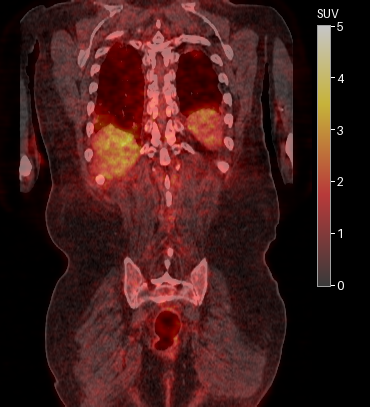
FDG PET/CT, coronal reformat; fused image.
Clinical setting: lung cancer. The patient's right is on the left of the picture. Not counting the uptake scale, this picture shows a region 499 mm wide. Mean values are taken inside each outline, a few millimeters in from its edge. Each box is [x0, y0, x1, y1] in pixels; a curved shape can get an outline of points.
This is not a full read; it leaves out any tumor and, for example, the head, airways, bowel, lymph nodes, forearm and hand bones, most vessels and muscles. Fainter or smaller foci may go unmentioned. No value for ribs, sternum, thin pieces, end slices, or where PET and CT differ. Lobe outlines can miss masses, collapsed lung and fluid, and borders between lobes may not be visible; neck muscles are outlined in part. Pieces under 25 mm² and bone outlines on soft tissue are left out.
The plane lies in the back part of the trunk.
| Structure | Location | Uptake |
|---|---|---|
| liver | [93, 126, 135, 175] | mean SUV 2.7 |
| lower lobe of the left lung | [176, 51, 221, 115] | mean SUV 0.9 |
| lower lobe of the right lung | [94, 54, 142, 143] | mean SUV 1.1 |
| upper lobe of the right lung | [99, 43, 135, 76] and [130, 68, 140, 78] | mean SUV 1.1 |
| spleen | [188, 111, 221, 149] | mean SUV 2.1 |
| left paraspinal muscles | [169, 158, 213, 277] and [161, 15, 179, 38] | mean SUV 0.9 |
| right paraspinal muscles | [120, 161, 164, 277] and [135, 13, 154, 40] | mean SUV 0.8 |
| left gluteus maximus | [193, 272, 259, 397] | mean SUV 0.7 |
| right gluteus maximus | [76, 268, 135, 406] | mean SUV 0.7 |
| left iliac bone | [190, 259, 206, 303] | mean SUV 1.3 |
| right iliac bone | [124, 257, 140, 305] | mean SUV 1.2 |
| sacrum | [134, 272, 196, 307] and [166, 264, 167, 269] | mean SUV 1.3 |
| left humerus | [285, 133, 292, 162] | mean SUV 0.8 |
| right humerus | [19, 156, 30, 177] | mean SUV 0.6 |
| left scapula | outline 186,2 193,2 194,10 207,17 214,24 220,37 231,49 231,59 228,59 223,52 222,45 215,37 210,26 194,16 189,10 185,10 183,4 | mean SUV 0.8 |
| right scapula | outline 105,6 120,6 120,10 119,10 118,12 115,12 114,14 112,15 111,18 110,18 109,20 106,20 105,22 103,22 101,23 100,25 98,26 95,33 93,34 92,36 92,38 90,41 90,46 89,47 89,52 88,53 88,55 82,67 79,67 79,64 77,60 78,59 78,56 79,55 79,53 81,49 82,51 85,51 86,49 88,48 90,44 90,38 91,37 91,34 93,33 93,30 94,28 96,27 98,23 100,23 101,22 102,19 106,19 107,17 109,17 110,16 108,12 108,9 106,8 | mean SUV 0.7 |
| vertebrae (parts of 12 levels) | [157, 21, 159, 27] and [153, 32, 162, 42] and [141, 38, 176, 53] and [161, 53, 168, 65] and [150, 54, 154, 72] and [151, 75, 156, 89] and [163, 75, 170, 89] and [151, 92, 157, 106] and [164, 92, 170, 104] and [166, 107, 170, 115] and [153, 109, 156, 117] and [165, 120, 174, 145] and [151, 124, 159, 145] and [171, 144, 180, 155] and [146, 148, 154, 157] and [159, 148, 168, 164] and [175, 163, 179, 168] and [164, 174, 168, 187] and [166, 191, 170, 203] and [168, 248, 171, 254] | mean SUV 1.4 |
| right ribs | [107, 32, 121, 38] and [129, 41, 141, 48] and [94, 47, 107, 57] and [143, 54, 148, 65] and [91, 64, 98, 76] and [146, 69, 151, 80] and [89, 83, 96, 93] and [147, 86, 151, 97] and [87, 101, 93, 115] and [147, 103, 151, 113] and [144, 120, 151, 132] and [86, 124, 92, 136] and [140, 144, 147, 153] and [84, 150, 92, 160] and [96, 174, 103, 183] | - |
| left ribs | [178, 36, 209, 46] and [171, 53, 178, 63] and [211, 54, 221, 65] and [169, 69, 174, 82] and [218, 73, 227, 85] and [171, 84, 175, 97] and [223, 94, 231, 106] and [171, 101, 177, 115] and [224, 114, 231, 127] and [174, 120, 182, 130] and [224, 137, 231, 149] and [181, 143, 193, 153] and [218, 161, 227, 172] | - |